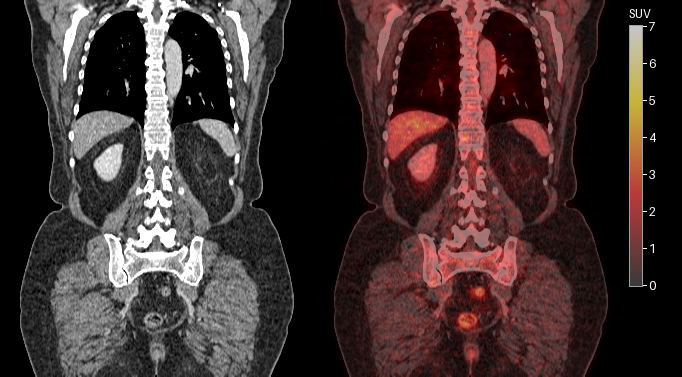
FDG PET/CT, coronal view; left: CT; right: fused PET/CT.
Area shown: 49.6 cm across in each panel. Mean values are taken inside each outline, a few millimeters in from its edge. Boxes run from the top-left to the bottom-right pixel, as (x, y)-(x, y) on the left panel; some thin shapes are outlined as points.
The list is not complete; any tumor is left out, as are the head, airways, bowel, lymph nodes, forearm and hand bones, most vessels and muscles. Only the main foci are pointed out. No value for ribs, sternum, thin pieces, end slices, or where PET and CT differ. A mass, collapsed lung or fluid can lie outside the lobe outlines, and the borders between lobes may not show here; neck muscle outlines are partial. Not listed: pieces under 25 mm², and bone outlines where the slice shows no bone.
The plane lies in the back part of the trunk.
| Structure | Location | Uptake |
|---|---|---|
| right kidney | (93, 143)-(122, 181) | SUVmean 2.2, below the liver |
| liver | (73, 111)-(133, 158) | SUVmean 2.6 |
| left lower lobe | (172, 49)-(233, 127) and (183, 64)-(186, 68) | SUVmean 0.6, well below the liver |
| right lower lobe | (77, 53)-(145, 125) | SUVmean 0.6, well below the liver |
| left upper lobe | (168, 11)-(222, 55) | SUVmean 0.5, well below the liver |
| right upper lobe | (90, 11)-(144, 55) | SUVmean 0.6, well below the liver |
| spleen | (198, 120)-(235, 157) | SUVmean 2.0, below the liver |
| aorta | (164, 39)-(181, 98) | SUVmean 1.9, below the liver |
| left deep back muscles | (165, 195)-(189, 235) | SUVmean 0.9 |
| right deep back muscles | (129, 206)-(148, 233) | - |
| left gluteus maximus | (187, 255)-(255, 376) | SUVmean 0.8 |
| right gluteus maximus | (54, 263)-(119, 376) | SUVmean 0.8 |
| left gluteus medius | (202, 240)-(219, 269) | SUVmean 1.0 |
| right gluteus medius | (85, 234)-(108, 277) | SUVmean 0.8 |
| left ilium | (184, 236)-(203, 284) | SUVmean 1.8 |
| right ilium | (103, 233)-(126, 286) | SUVmean 1.8 |
| sacrum | (123, 246)-(187, 282) | SUVmean 1.9 |
| left scapula | outline (222, 8) (238, 9) (239, 23) (247, 39) (247, 72) (245, 80) (243, 78) (243, 56) (236, 24) (230, 16) (223, 12) | SUVmean 1.2 |
| right scapula | outline (74, 4) (81, 4) (88, 9) (88, 12) (76, 24) (74, 37) (67, 54) (65, 78) (63, 78) (63, 66) (65, 63) (63, 45) (66, 30) (71, 23) (71, 8) | SUVmean 1.5 |
| vertebrae (parts of 18 levels) | (145, 0)-(153, 1) and (159, 0)-(168, 3) and (133, 0)-(152, 10) and (160, 0)-(179, 10) and (143, 11)-(167, 25) and (146, 26)-(163, 38) and (146, 39)-(163, 50) and (146, 51)-(161, 61) and (145, 62)-(163, 74) and (145, 73)-(163, 85) and (145, 86)-(166, 98) and (145, 101)-(167, 113) and (143, 114)-(169, 128) and (143, 131)-(170, 145) and (145, 146)-(168, 158) and (145, 167)-(152, 177) and (162, 167)-(170, 188) and outline (147, 180) (150, 180) (150, 192) (161, 191) (161, 194) (167, 201) (166, 205) (162, 205) (157, 198) (154, 205) (148, 207) (151, 194) (149, 190) (142, 190) (136, 194) (136, 188) (144, 188) and (166, 180)-(170, 190) and (178, 188)-(182, 192) and (143, 199)-(147, 205) and (168, 201)-(170, 205) and (146, 208)-(163, 222) and (166, 218)-(167, 224) and (138, 225)-(170, 237) and (128, 229)-(150, 247) and (160, 229)-(175, 245) | SUVmean 2.0 |
| right ribs | (126, 0)-(134, 7) and (99, 13)-(109, 23) and (138, 13)-(144, 18) and (143, 24)-(145, 29) and (88, 30)-(93, 38) and (84, 43)-(89, 50) and (81, 56)-(84, 65) and (79, 69)-(83, 80) and (77, 86)-(81, 95) and (73, 105)-(77, 115) and (69, 131)-(72, 140) and (70, 158)-(72, 166) | - |
| left ribs | (179, 2)-(188, 7) and (168, 13)-(174, 18) and (202, 13)-(213, 22) and (166, 24)-(167, 29) and (216, 28)-(223, 35) and (221, 39)-(225, 48) and (225, 53)-(228, 59) and (226, 64)-(230, 72) and (228, 79)-(230, 87) and (230, 98)-(233, 108) and (234, 122)-(237, 132) and (235, 154)-(238, 162) and (229, 178)-(232, 183) | - |